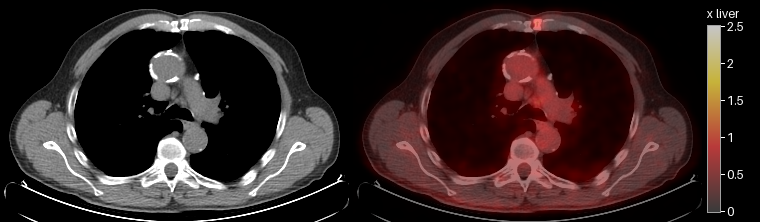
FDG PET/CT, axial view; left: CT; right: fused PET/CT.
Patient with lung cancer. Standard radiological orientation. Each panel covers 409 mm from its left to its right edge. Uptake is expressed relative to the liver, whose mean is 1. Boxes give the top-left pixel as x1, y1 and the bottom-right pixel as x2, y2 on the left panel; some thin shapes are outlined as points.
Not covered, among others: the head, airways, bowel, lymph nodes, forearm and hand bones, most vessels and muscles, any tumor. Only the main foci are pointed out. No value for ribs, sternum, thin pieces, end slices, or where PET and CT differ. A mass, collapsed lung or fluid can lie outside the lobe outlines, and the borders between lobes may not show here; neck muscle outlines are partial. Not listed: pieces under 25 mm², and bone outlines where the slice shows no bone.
The slice passes through the chest.
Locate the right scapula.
Outline 49,141 58,145 73,171 88,180 102,193 96,194 88,182 74,174 67,167 63,156 57,150 45,147 44,143.
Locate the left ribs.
At x1=276 y1=114 x2=284 y2=137 and x1=262 y1=150 x2=274 y2=165 and outline 186,163 197,174 216,181 225,188 210,187 200,183 185,169 184,165 and x1=241 y1=171 x2=255 y2=184.
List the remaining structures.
Lower lobe of the right lung: outline 168,121 179,121 181,129 173,129 158,140 151,164 139,173 109,175 94,164 110,156 121,145 156,133; about 0.3 x liver
Upper lobe of the right lung: x1=75 y1=30 x2=180 y2=162; about 0.2 x liver
Pulmonary artery: x1=183 y1=79 x2=213 y2=117
Vertebrae (parts of two levels): x1=160 y1=138 x2=184 y2=156 and outline 159,147 169,149 163,152 168,157 174,156 176,152 181,155 181,168 197,187 181,179 174,179 179,168 172,161 162,168 166,180 145,186 142,184 143,180 159,170 and x1=166 y1=180 x2=176 y2=190
Lower lobe of the left lung: x1=190 y1=124 x2=258 y2=182; about 0.3 x liver
Left paraspinal muscles: x1=176 y1=183 x2=204 y2=199; about 0.4 x liver
Left scapula: outline 296,142 304,144 304,148 292,152 285,166 277,174 269,177 261,184 255,194 250,194 268,176 277,172 282,167 291,147
Aorta: x1=152 y1=53 x2=184 y2=80 and x1=182 y1=125 x2=207 y2=152; about 0.7 x liver
Upper lobe of the left lung: x1=184 y1=30 x2=280 y2=156; about 0.2 x liver
Right ribs: x1=69 y1=91 x2=76 y2=110 and x1=68 y1=128 x2=75 y2=140 and x1=75 y1=152 x2=86 y2=166 and x1=146 y1=160 x2=158 y2=173 and x1=98 y1=175 x2=139 y2=183
Sternum: x1=170 y1=19 x2=190 y2=31
Right paraspinal muscles: x1=140 y1=183 x2=168 y2=199; about 0.4 x liver